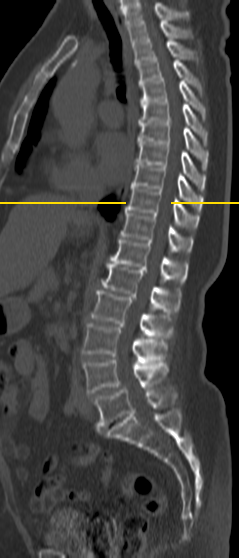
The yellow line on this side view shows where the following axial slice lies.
The line runs through the body of T10.
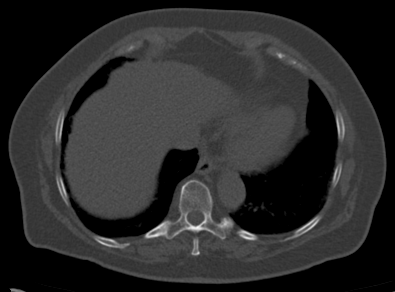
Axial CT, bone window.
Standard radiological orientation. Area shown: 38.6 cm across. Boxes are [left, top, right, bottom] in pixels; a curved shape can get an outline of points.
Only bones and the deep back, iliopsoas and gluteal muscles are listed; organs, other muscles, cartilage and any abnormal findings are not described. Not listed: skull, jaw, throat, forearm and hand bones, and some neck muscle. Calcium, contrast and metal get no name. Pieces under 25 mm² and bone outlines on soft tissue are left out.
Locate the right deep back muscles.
At [141, 234, 189, 258].
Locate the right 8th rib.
At [56, 176, 68, 206].
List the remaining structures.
Left deep back muscles: [201, 236, 248, 256]
T10 vertebra: [166, 180, 225, 238]
Part of T9: [192, 237, 198, 255]
Left 7th rib: [336, 111, 343, 141]
Left 8th rib: [332, 164, 340, 187]
Right 7th rib: [56, 111, 63, 144]
Left 10th rib: [236, 230, 255, 240] and [221, 218, 231, 230]
Right 9th rib: [95, 236, 129, 247]
Right 10th rib: [146, 219, 172, 237]
Left 9th rib: [279, 216, 319, 241]